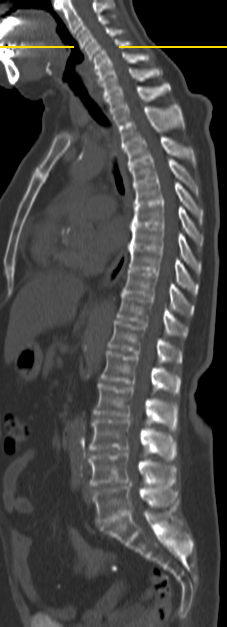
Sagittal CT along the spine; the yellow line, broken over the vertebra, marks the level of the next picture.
The slice is at C4.
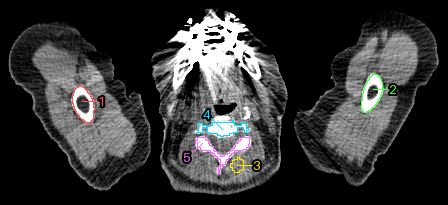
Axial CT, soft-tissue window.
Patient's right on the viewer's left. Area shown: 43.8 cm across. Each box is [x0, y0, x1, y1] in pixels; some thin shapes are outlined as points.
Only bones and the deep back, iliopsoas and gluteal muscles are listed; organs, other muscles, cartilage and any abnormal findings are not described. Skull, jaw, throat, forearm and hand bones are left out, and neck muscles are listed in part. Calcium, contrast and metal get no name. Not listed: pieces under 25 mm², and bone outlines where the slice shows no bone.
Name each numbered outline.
1: right humerus
2: left humerus
3: left paraspinal muscles (part)
4: C4
5: C5
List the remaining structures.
Part of C3: [215, 116, 228, 119]
Right paraspinal muscles (part): [197, 162, 208, 172]